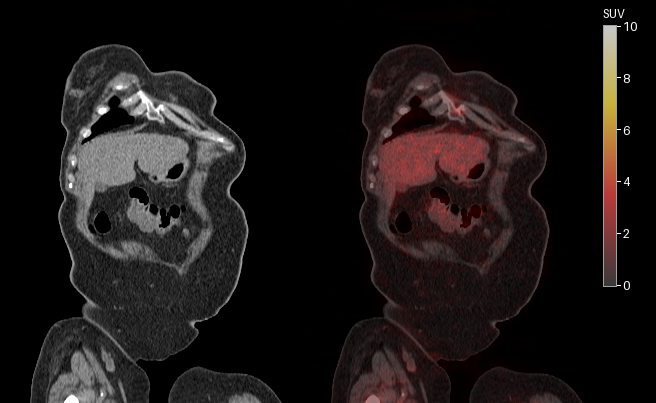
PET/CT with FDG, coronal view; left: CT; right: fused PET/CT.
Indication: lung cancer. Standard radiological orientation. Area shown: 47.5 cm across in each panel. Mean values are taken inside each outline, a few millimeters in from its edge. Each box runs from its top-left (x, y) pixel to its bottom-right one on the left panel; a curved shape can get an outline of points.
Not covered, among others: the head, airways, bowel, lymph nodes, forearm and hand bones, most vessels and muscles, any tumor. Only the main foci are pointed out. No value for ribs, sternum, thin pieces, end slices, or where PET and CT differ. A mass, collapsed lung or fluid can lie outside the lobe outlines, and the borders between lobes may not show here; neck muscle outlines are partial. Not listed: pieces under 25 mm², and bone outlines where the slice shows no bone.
The plane lies in the front part of the trunk.
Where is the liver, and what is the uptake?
At (77, 133) to (187, 205); SUVmean about 1.9.
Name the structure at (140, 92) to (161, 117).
Sternum.
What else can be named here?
Gallbladder: (95, 182) to (106, 190)
Right middle lobe: outline (112, 99) (117, 99) (117, 104) (114, 105) (115, 108) (118, 111) (125, 112) (131, 118) (131, 121) (102, 130) (84, 141) (91, 136) (92, 127) (96, 122) (112, 110) (110, 106); SUVmean about 0.4
Right femur: (64, 396) to (78, 402)
Stomach: (148, 157) to (187, 183); SUVmean about 0.8